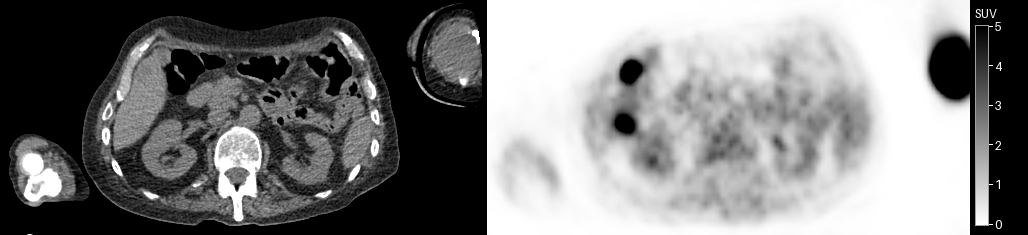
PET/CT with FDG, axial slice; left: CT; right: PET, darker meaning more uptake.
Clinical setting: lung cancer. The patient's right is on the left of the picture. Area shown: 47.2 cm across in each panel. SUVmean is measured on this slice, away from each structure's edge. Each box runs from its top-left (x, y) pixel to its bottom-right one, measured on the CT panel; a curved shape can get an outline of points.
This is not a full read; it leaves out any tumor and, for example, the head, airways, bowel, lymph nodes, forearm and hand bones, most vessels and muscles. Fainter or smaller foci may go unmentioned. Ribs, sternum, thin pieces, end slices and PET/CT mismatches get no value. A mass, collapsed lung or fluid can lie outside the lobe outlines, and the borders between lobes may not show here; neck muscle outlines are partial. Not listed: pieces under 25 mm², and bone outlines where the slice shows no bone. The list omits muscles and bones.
Abdominal level.
| Structure | Location | Uptake |
|---|---|---|
| left kidney | (283, 132) to (333, 184) | mean SUV 2.2, similar to the liver |
| right kidney | (142, 118) to (196, 179) | mean SUV 2.1, similar to the liver |
| liver | (114, 51) to (168, 150) | - |
| pancreas | (208, 77) to (241, 107) | mean SUV 1.7, below the liver |
| spleen | (342, 117) to (371, 167) | mean SUV 2.2, similar to the liver |
| aorta | (239, 104) to (261, 125) | mean SUV 2.0, similar to the liver |
| IVC | (208, 108) to (228, 123) | mean SUV 1.9, similar to the liver |
Increased uptake in the left arm or shoulder covers (442, 36) to (482, 99) (peak above the display maximum of SUV 5). There is a focus of increased uptake in the liver (peak above the display maximum of SUV 5), at (133, 60) to (155, 84). Focal uptake over the liver, at (127, 113) to (148, 134): peak above the display maximum of SUV 5.